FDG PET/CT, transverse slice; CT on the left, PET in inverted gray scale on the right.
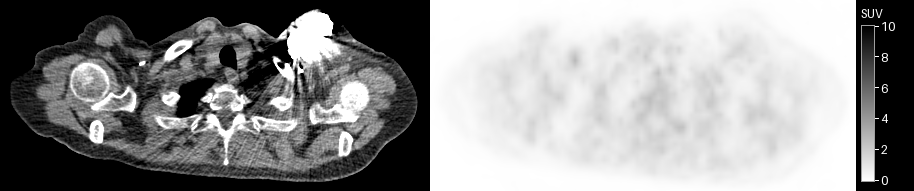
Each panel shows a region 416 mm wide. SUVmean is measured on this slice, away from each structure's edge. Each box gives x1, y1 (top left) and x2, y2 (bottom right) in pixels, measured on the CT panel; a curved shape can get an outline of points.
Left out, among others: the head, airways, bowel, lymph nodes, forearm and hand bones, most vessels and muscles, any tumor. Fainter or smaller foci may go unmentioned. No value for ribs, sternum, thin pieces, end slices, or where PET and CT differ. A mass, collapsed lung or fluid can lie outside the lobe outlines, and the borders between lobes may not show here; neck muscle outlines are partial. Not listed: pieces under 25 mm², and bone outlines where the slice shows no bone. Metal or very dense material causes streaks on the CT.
Lower neck and top of the chest.
The right upper lobe is at x1=179 y1=81 x2=211 y2=115. Left thyroid lobe at x1=227 y1=35 x2=250 y2=67. Right thyroid lobe at x1=207 y1=36 x2=226 y2=63. Left deep back muscles x1=232 y1=130 x2=261 y2=158: SUVmean 1.2. Right deep back muscles, x1=192 y1=130 x2=220 y2=157, SUVmean 1.4. The left clavicle is at x1=273 y1=56 x2=293 y2=82. Right clavicle: x1=164 y1=40 x2=191 y2=61. Left humerus x1=337 y1=81 x2=369 y2=112: SUVmean 0.8. Right humerus, x1=71 y1=62 x2=109 y2=104, SUVmean 0.9. The left scapula is at outline 337,103 348,112 359,113 354,121 340,127 352,138 351,147 344,155 339,154 339,128 331,123 313,122 309,114 315,104 329,109, SUVmean 1.6. The right scapula is at x1=88 y1=88 x2=135 y2=111 and x1=89 y1=120 x2=103 y2=142, SUVmean 1.3. Vertebrae (parts of three levels), x1=213 y1=84 x2=237 y2=92 and x1=210 y1=94 x2=243 y2=109 and outline 240,114 245,121 253,122 258,131 255,133 237,126 226,145 215,126 197,132 192,130 199,121 206,121 208,115 214,115 218,126 228,131 234,125 235,117, SUVmean 2.1. Right ribs: x1=162 y1=93 x2=180 y2=104 and x1=156 y1=116 x2=196 y2=128. Left ribs: x1=270 y1=98 x2=291 y2=109 and x1=252 y1=118 x2=295 y2=131.